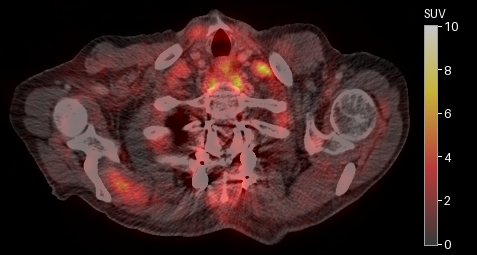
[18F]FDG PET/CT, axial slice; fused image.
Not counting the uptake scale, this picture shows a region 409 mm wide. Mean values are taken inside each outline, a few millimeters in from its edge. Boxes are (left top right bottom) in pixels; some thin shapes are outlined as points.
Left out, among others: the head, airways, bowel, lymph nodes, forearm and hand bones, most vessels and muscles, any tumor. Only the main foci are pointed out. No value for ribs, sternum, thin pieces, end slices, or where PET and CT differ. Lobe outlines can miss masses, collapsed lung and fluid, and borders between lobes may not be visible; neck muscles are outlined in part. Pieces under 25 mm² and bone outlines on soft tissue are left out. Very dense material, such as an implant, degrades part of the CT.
The slice passes through the thoracic inlet.
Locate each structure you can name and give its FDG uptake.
The right upper lobe is at (168 116 185 128). Left thyroid lobe at (235 41 242 49). The left clavicle is at (269 53 291 87), SUVmean 0.7. Right clavicle (155 44 182 70): SUVmean 1.1. Left humerus, (330 88 376 142), SUVmean 0.4. The right humerus is at (53 97 89 138), SUVmean 0.7. The left scapula is at (304 118 355 154) and (336 163 355 194), SUVmean 1.3. Right scapula (67 124 119 201): SUVmean 0.7. Vertebrae (parts of four levels), (208 81 238 94) and (206 98 242 117) and (205 121 218 141) and (231 121 252 146) and (214 145 220 151) and (234 145 240 151), SUVmean 1.5. Right ribs: (156 96 181 111) and (187 96 204 106) and (185 121 199 130) and (145 127 168 138) and (159 156 192 164). The left ribs are at (242 94 285 112) and (249 119 288 137).
A focus of increased uptake lies in the lower neck or upper chest, left of the midline, next to the left clavicle, at (255 62 272 76); peak SUV 7.3 in this picture. A focus of increased uptake lies in the lower neck or upper chest, near the midline, next to the spine, at (219 57 244 91); peak SUV 7.2 in this picture. Focal uptake in the lower neck or upper chest, near the midline, next to the spine, at (206 77 217 90): peak SUV 6.1 in this picture. Focal uptake at the level of the lower neck or upper chest, 10 cm right of the midline, at (114 178 128 190): peak SUV 4.9 in this picture. At the edge of a vertebra, degenerative change or muscle can take up FDG; infection, inflammation or a tumor can look the same.